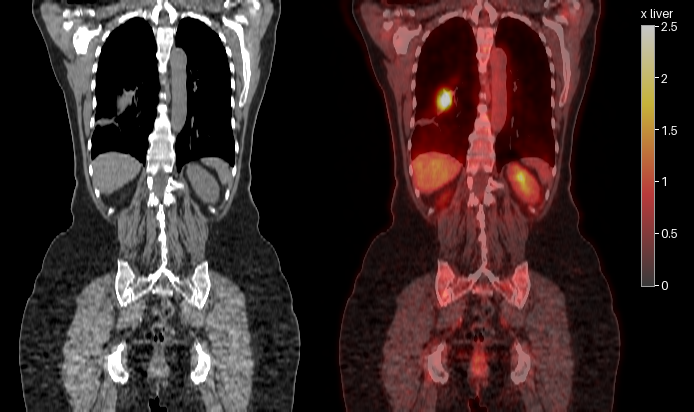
18F-FDG PET/CT, coronal slice; left: CT; right: fused PET/CT.
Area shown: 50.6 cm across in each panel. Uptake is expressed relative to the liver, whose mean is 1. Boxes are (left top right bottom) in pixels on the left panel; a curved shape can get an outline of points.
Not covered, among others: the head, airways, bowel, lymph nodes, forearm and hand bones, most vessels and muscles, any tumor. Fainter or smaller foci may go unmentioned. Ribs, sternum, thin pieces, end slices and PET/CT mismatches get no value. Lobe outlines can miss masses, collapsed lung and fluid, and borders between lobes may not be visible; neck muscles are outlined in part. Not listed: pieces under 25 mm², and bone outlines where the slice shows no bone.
The plane lies in the back part of the trunk.
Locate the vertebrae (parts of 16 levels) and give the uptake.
At (157 0 162 5) and (153 3 161 15) and (164 3 174 15) and (145 12 157 24) and (169 12 179 21) and (157 28 172 43) and (157 44 171 55) and (157 56 168 71) and (159 106 165 108) and (156 109 168 124) and (151 122 172 139) and (148 137 173 155) and (147 156 173 171) and (147 178 152 189) and (166 178 182 189) and (164 194 168 205) and (147 194 153 205) and (169 194 174 202) and (156 206 164 224) and (158 225 165 239) and (161 240 166 252) and (162 253 166 264); mean uptake 0.8 times the liver's.
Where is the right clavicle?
At (81 9 93 15).
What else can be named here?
Right gluteus maximus: (64 272 113 411); mean uptake 0.3 times the liver's
Left upper lobe: (176 19 227 65); mean uptake 0.2 times the liver's
Left gluteus maximus: (208 275 250 411); mean uptake 0.3 times the liver's
Aorta: (170 47 186 133); mean uptake 0.7 times the liver's
Left scapula: outline 235,16 243,16 246,22 246,24 242,25 242,33 243,43 248,53 249,80 245,102 242,105 240,105 240,97 243,93 244,81 240,41 238,34 231,27 227,27 224,24 224,19 234,19 and (245 0 257 5)
Right humerus: (64 19 72 30)
Spleen: (201 156 230 186); mean uptake 0.8 times the liver's
Right deep back muscles: (118 209 159 271) and (141 0 154 5); mean uptake 0.3 times the liver's
Right ischium: (108 343 127 383); mean uptake 0.4 times the liver's
Left ischium: (191 343 209 383); mean uptake 0.3 times the liver's
Left humerus: (249 3 259 15)
Right upper lobe: (96 19 155 93); mean uptake 0.2 times the liver's
Left deep back muscles: (167 197 204 274) and (170 0 181 5); mean uptake 0.3 times the liver's
Left ilium: (192 262 209 308); mean uptake 0.8 times the liver's
Right ribs: (120 12 144 21) and (153 28 156 33) and (103 31 108 40) and (95 47 99 55) and (92 62 96 71) and (92 81 94 90) and (93 97 95 108) and (90 119 93 127) and (88 140 90 149) and (89 165 91 174) and (95 187 98 196) and (109 209 113 214)
Sacrum: outline 161,265 164,268 168,268 173,277 178,278 179,281 188,281 195,290 193,302 188,302 183,293 175,289 172,281 163,271 160,272 152,284 152,289 154,290 155,287 168,287 171,290 171,296 169,296 168,292 153,292 152,289 147,289 146,292 141,293 138,299 132,299 130,287 137,283 138,278 148,278 149,275 154,275; mean uptake 0.7 times the liver's
Right scapula: (73 28 100 55) and (64 9 79 18); mean uptake 0.4 times the liver's
Left lower lobe: (176 50 234 171); mean uptake 0.3 times the liver's
Liver: (93 153 140 193); here 1.1 times the whole liver's mean
Left ribs: outline 182,12 192,12 193,16 205,16 205,18 208,19 209,24 206,24 205,21 200,21 199,18 191,18 190,15 186,15 185,18 180,18 and (173 28 176 33) and (219 34 225 43) and (226 47 230 55) and (230 62 234 74) and (231 78 234 90) and (231 97 234 108) and (232 119 234 127) and (235 144 237 152) and (232 165 235 174) and (226 190 228 199) and (211 209 214 211)
Left kidney: (186 165 219 202); mean uptake 1.4 times the liver's
Left clavicle: (225 0 236 8)
Right lower lobe: (92 56 159 164); mean uptake 0.5 times the liver's
Right ilium: (115 259 133 305); mean uptake 0.8 times the liver's
On PET there is increased uptake at (199 175 201 180), in or next to the left kidney (peak uptake 2.1 times the liver's mean).
A focus of increased uptake lies in the chest, right of the midline, at (117 87 132 108); peak above 2.5 times the liver's mean, the top of the scale.